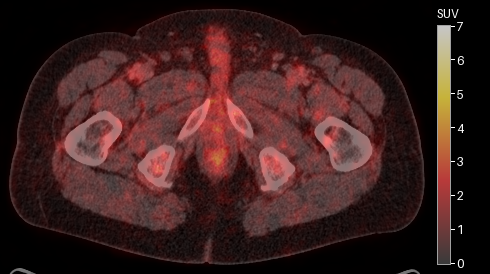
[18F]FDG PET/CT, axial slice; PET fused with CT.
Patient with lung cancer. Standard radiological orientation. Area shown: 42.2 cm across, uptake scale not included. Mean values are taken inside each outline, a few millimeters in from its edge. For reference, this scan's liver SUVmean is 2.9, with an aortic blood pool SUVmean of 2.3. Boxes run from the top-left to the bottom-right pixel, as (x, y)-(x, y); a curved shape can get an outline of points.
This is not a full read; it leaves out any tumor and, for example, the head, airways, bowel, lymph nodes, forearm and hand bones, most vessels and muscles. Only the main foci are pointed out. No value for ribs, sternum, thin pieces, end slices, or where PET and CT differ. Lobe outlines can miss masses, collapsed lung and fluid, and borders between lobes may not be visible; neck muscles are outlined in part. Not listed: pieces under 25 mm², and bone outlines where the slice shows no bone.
Pelvic level.
The left gluteus maximus is at (243, 175)-(369, 233), mean SUV 0.7. Right gluteus maximus (62, 165)-(185, 227): mean SUV 0.8. The left iliopsoas muscle is at (310, 83)-(341, 113), mean SUV 1.1. Right iliopsoas muscle, (99, 80)-(132, 111), mean SUV 1.0. The left ischium is at (259, 148)-(293, 190), mean SUV 1.6. The left ischiopubic ramus is at (225, 99)-(253, 142), mean SUV 2.0. The right ischium is at (139, 145)-(175, 187), mean SUV 1.8. Right ischiopubic ramus and ischium, outline (206, 100) (209, 100) (209, 107) (201, 124) (187, 138) (181, 142) (177, 141) (186, 120) (190, 118) (194, 109), mean SUV 1.8. Left femur, (315, 116)-(371, 171), mean SUV 0.9. The right femur is at (65, 111)-(121, 165), mean SUV 0.9.